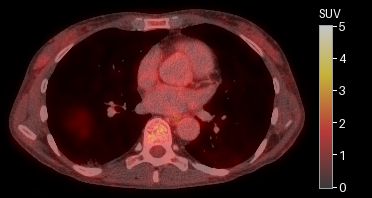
FDG PET/CT, axial view; fused image.
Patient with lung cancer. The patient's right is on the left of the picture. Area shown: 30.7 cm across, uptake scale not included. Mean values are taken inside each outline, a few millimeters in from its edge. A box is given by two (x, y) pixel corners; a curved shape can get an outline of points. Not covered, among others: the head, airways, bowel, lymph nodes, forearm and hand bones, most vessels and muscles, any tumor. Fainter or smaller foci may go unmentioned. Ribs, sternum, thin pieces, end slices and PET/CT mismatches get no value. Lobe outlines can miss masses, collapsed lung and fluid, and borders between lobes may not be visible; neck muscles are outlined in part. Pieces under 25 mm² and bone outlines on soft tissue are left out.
Chest.
Lower lobe of the left lung (212, 107)-(271, 161) and outline (206, 128) (210, 128) (208, 133) (210, 148) (220, 156) (212, 150) (206, 150) (204, 147) (198, 153) (186, 148) (196, 142) (201, 132): mean SUV 0.4. The lower lobe of the right lung is at (46, 74)-(148, 157) and (114, 95)-(139, 113), mean SUV 0.3. Middle lobe of the right lung, (54, 29)-(150, 96), mean SUV 0.3. Upper lobe of the left lung (181, 24)-(273, 111): mean SUV 0.3. Upper lobe of the right lung at (134, 31)-(167, 45). Left atrium, (145, 84)-(197, 113), mean SUV 1.2. Right atrium (135, 49)-(157, 86): mean SUV 1.3. Aorta, (158, 55)-(190, 83) and (177, 117)-(199, 140), mean SUV 1.3. The right ventricular outflow tract where it becomes the main pulmonary artery is at (181, 41)-(213, 74), mean SUV 1.1. Left paraspinal muscles, (161, 166)-(200, 183), mean SUV 0.7. The right paraspinal muscles are at (112, 164)-(151, 182), mean SUV 0.6. Right scapula at (19, 125)-(35, 138). The sternum is at (142, 18)-(171, 29). Vertebrae (parts of two levels) (126, 118)-(187, 170) and (154, 171)-(157, 180): mean SUV 2.0. Right ribs at (56, 45)-(71, 60) and (41, 80)-(48, 91) and (41, 106)-(47, 120) and (48, 135)-(57, 152) and (74, 166)-(100, 176). The left ribs are at (242, 36)-(261, 55) and (273, 79)-(278, 92) and (271, 109)-(276, 122) and (252, 140)-(265, 159) and (193, 163)-(228, 174).